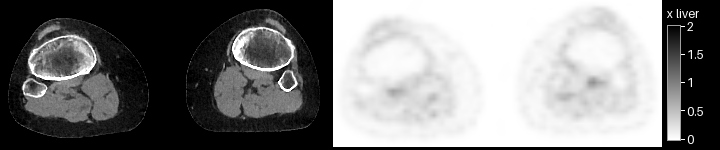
PET/CT with FDG, transverse slice; CT on the left, PET in inverted gray scale on the right.
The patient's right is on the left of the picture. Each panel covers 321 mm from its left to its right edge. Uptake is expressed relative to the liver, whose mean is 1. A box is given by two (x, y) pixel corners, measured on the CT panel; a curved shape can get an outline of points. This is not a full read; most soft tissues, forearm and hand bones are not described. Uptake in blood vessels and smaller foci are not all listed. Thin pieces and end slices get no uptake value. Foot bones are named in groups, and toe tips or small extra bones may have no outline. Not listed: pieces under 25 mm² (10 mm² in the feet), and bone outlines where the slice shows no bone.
Level of the knees.
| Structure | Location | Uptake |
|---|---|---|
| left fibula | (279, 71)-(297, 90) | about 0.1 x liver |
| right fibula | (23, 79)-(45, 96) | about 0.1 x liver |
| left tibia | (232, 27)-(294, 70) | about 0.1 x liver |
| right tibia | (29, 36)-(96, 81) | about 0.1 x liver |